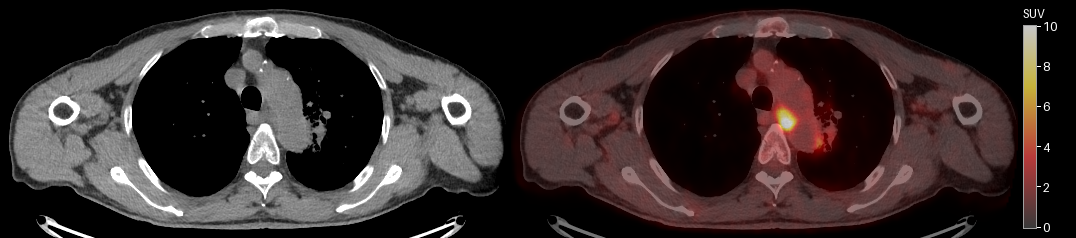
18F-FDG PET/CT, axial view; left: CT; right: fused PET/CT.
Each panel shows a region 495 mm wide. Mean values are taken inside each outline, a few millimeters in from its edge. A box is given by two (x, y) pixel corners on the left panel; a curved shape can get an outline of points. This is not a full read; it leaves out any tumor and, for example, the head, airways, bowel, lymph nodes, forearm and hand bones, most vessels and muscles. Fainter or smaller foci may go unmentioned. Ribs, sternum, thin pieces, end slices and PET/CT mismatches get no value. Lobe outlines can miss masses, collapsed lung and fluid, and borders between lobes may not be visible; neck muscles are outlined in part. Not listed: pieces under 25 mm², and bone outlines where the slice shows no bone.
Chest.
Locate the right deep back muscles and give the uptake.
At (229, 184)-(259, 208); SUVmean about 0.9.
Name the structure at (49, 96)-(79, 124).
Right humerus, SUVmean about 0.5.
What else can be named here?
Sternum: (240, 18)-(281, 37)
Right ribs: (139, 54)-(159, 78) and (125, 108)-(131, 134) and (140, 161)-(164, 191)
Right upper lobe: (133, 36)-(248, 195); SUVmean about 0.2
Left ribs: (316, 32)-(322, 37) and (370, 66)-(385, 89) and (382, 118)-(389, 143) and (351, 168)-(371, 191)
Left lower lobe: (287, 152)-(346, 189); SUVmean about 0.8
Right scapula: outline (114, 166) (120, 167) (129, 181) (153, 203) (172, 206) (181, 214) (152, 205) (133, 187) (114, 179) (110, 173)
Left upper lobe: (267, 36)-(382, 182); SUVmean about 0.5
Left scapula: outline (393, 165) (400, 167) (400, 174) (394, 181) (380, 186) (361, 203) (341, 211) (337, 209) (343, 204) (354, 204) (365, 199)
Vertebra: (247, 125)-(279, 163) and (245, 172)-(281, 195); SUVmean about 1.9
Aorta: (259, 69)-(309, 152); SUVmean about 1.9 away from the foci
Left humerus: (441, 94)-(470, 123); SUVmean about 0.5
Left deep back muscles: (269, 184)-(297, 208); SUVmean about 1.0
Focal uptake at the edge of the aorta, at (263, 106)-(286, 132): peak over SUV 10, where the scale ends. There is a focus of increased uptake at the edge of the aorta (peak SUV 5.1 in this picture), at (305, 137)-(311, 147).